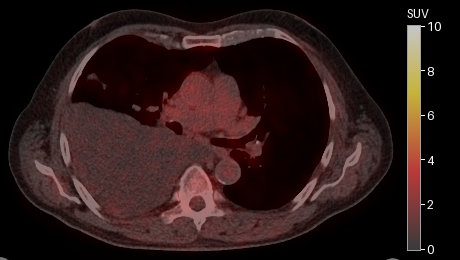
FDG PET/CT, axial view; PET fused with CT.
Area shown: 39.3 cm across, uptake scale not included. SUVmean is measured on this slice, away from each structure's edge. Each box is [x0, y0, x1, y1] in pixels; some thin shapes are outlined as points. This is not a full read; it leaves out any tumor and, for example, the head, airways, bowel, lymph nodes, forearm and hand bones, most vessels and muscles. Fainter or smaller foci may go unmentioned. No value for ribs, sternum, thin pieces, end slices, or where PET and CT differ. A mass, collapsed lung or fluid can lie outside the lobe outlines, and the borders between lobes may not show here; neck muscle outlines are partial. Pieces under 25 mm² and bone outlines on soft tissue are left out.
Thoracic level.
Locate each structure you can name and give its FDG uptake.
Lower lobe of the left lung [224, 120, 328, 208]: mean SUV 0.5. The lower lobe of the right lung is at [75, 77, 136, 107] and [83, 63, 90, 74]. Upper lobe of the left lung [213, 39, 328, 141]: mean SUV 0.4. Upper lobe of the right lung, [88, 36, 211, 123] and [73, 94, 99, 104], mean SUV 0.6. Aorta [179, 72, 211, 104] and [215, 157, 240, 184]: mean SUV 1.6. Pulmonary artery [170, 74, 238, 131] and [252, 143, 261, 155]: mean SUV 1.6. Left paraspinal muscles, [204, 219, 246, 236], mean SUV 1.0. Right paraspinal muscles, [150, 219, 194, 238], mean SUV 0.9. Left scapula: outline 358,143 361,149 356,162 345,169 338,182 325,187 313,197 323,185 332,183 340,177 345,161 356,149. The right scapula is at [35, 161, 77, 201]. Sternum at [183, 35, 222, 47]. The vertebrae (parts of two levels) are at [179, 166, 212, 201] and [162, 193, 231, 222] and [195, 219, 204, 228], mean SUV 1.6. Right ribs: [68, 49, 95, 93] and [61, 134, 69, 165] and [75, 179, 103, 218]. Left ribs: [256, 28, 297, 44] and [324, 85, 334, 119] and [321, 143, 332, 167] and [292, 180, 315, 210] and [216, 193, 221, 200].